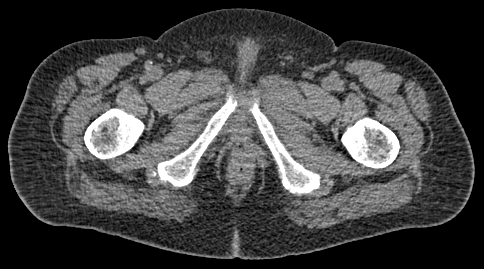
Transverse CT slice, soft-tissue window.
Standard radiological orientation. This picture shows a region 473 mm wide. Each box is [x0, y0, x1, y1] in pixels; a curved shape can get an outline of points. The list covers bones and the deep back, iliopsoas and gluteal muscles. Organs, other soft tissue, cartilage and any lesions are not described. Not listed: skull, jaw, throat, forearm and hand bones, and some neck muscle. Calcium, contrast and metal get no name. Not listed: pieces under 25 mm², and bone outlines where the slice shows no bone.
The slice passes through the pelvis.
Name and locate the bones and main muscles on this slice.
Labeled structures:
Left inferior pubic (ischiopubic) ramus and ischium: outline 253,99 257,100 260,111 288,155 307,171 319,176 319,185 311,192 293,193 284,187 278,165 250,110
Right ischium and pubic bone: outline 230,96 235,100 234,108 195,163 191,181 185,185 173,185 159,178 159,163 186,151
Left femur: [341, 118, 399, 168]
Right femur: [84, 108, 144, 158]
Left gluteus maximus: [290, 179, 411, 227]
Right gluteus maximus: [73, 176, 194, 219]
Left iliopsoas: [343, 96, 365, 121]
Right iliopsoas: [118, 85, 142, 110]